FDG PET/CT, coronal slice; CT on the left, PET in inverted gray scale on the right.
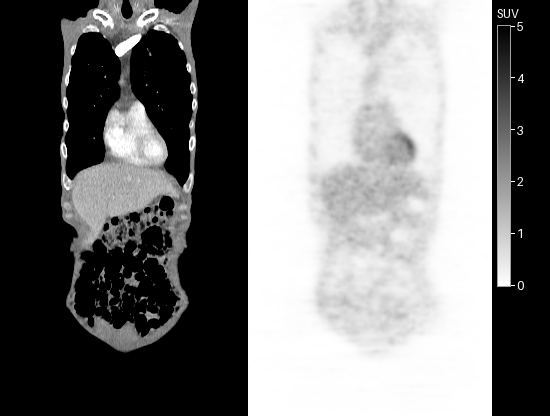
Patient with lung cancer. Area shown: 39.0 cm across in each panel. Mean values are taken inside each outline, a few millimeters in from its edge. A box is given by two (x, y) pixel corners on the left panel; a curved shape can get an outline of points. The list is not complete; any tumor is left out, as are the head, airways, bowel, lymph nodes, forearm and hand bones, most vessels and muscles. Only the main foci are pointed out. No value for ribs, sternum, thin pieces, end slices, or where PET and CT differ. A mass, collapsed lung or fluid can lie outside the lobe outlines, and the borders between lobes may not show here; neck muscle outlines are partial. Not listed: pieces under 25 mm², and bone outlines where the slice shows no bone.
The plane lies in the front part of the trunk.
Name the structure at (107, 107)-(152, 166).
Right ventricle, SUVmean 1.1.
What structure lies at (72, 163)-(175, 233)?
Liver, SUVmean 1.4.
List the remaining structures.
Right ribs: (83, 26)-(98, 33) and (71, 47)-(75, 53) and (65, 71)-(69, 85) and (64, 97)-(67, 108) and (64, 120)-(68, 130) and (62, 144)-(66, 158) and (62, 176)-(68, 188)
Right thyroid lobe: (119, 17)-(122, 23)
Left clavicle: (137, 9)-(157, 29); SUVmean 0.6
Left ribs: (153, 24)-(168, 33) and (179, 43)-(181, 48) and (186, 64)-(190, 72) and (190, 84)-(194, 93) and (191, 99)-(195, 110) and (188, 137)-(193, 151) and (182, 176)-(192, 194)
Right upper lobe: (66, 34)-(119, 113); SUVmean 0.2
Right atrium: (103, 111)-(114, 140); SUVmean 1.0
Pulmonary artery: (131, 101)-(143, 111)
Right middle lobe: (65, 111)-(107, 171); SUVmean 0.2
Left ventricle: (146, 137)-(163, 162); SUVmean 1.9
Left upper lobe: (130, 30)-(190, 177); SUVmean 0.3
Left lower lobe: (178, 171)-(187, 185)
Right clavicle: (94, 9)-(112, 27); SUVmean 0.6
Right lower lobe: (67, 172)-(74, 175)
Stomach: (165, 195)-(170, 200) and (160, 197)-(162, 201)
Myocardium: (138, 129)-(168, 166); SUVmean 1.8